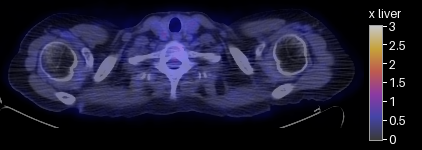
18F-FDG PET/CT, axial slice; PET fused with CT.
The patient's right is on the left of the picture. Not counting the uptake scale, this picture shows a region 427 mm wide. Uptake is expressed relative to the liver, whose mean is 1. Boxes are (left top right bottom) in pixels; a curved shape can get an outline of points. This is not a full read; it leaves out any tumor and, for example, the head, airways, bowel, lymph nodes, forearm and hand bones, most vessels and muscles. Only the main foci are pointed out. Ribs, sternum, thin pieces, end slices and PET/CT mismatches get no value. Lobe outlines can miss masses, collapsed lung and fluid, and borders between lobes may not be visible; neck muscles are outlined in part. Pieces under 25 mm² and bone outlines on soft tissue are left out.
The slice passes through the thoracic inlet.
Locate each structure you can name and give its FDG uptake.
[{"structure": "left lobe of the thyroid", "location": "(183 23 187 31)"}, {"structure": "right lobe of the thyroid", "location": "(161 21 168 34)"}, {"structure": "left paraspinal muscles", "location": "(179 73 198 93)", "uptake": "about 0.3 x liver"}, {"structure": "right paraspinal muscles", "location": "(150 74 169 92)", "uptake": "about 0.3 x liver"}, {"structure": "left clavicle", "location": "(231 49 254 74)"}, {"structure": "right clavicle", "location": "(92 57 114 81)"}, {"structure": "left humerus", "location": "(273 34 306 75)", "uptake": "about 0.1 x liver"}, {"structure": "right humerus", "location": "(40 42 77 81)", "uptake": "about 0.1 x liver"}, {"structure": "left scapula", "location": "(273 83 292 97) and (257 44 263 54)"}, {"structure": "right scapula", "location": "(56 92 74 103) and (83 49 92 67)"}, {"structure": "vertebrae (parts of three levels)", "location": "(166 41 182 47) and outline 170,46 174,49 177,46 181,48 187,59 194,63 178,79 173,98 171,81 154,64 162,57 163,50 and (147 74 151 79)"}, {"structure": "right rib", "location": "(129 54 156 63)"}, {"structure": "left rib", "location": "(192 52 219 62)"}]